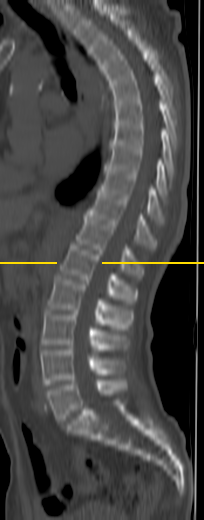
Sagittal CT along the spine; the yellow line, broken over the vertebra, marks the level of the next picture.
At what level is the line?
The line runs through the body of L1.
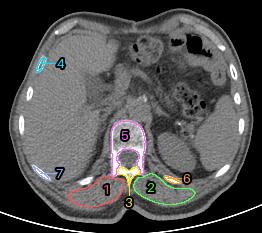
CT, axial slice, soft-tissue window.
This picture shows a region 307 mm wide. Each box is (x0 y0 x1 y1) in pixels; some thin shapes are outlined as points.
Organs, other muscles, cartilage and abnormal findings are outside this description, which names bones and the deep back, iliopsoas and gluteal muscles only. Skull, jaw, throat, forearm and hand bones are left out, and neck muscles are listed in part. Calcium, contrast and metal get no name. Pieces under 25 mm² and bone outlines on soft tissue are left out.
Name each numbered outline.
1: right paraspinal muscles
2: left paraspinal muscles
3: T12
4: right rib 8
5: L1
6: left rib 12
7: right rib 11
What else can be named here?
Left rib 8: (230 65 236 79)
Left rib 9: (235 94 239 103)
Left rib 10: (239 120 243 133)
Left rib 11: (216 166 228 176)
Right rib 9: (27 88 31 99)
Right rib 10: (19 117 23 134)
Right rib 12: (80 177 93 184)